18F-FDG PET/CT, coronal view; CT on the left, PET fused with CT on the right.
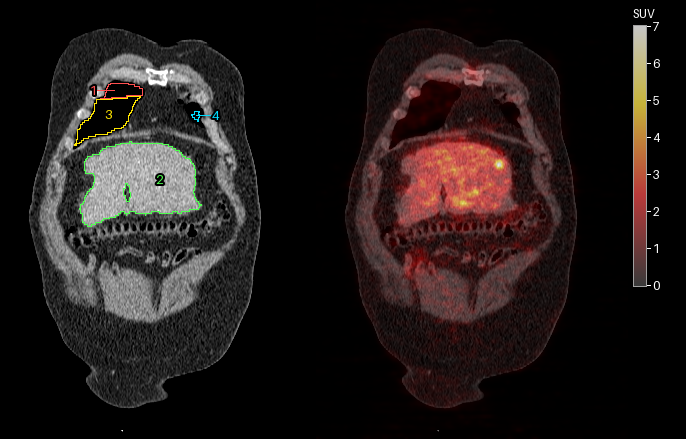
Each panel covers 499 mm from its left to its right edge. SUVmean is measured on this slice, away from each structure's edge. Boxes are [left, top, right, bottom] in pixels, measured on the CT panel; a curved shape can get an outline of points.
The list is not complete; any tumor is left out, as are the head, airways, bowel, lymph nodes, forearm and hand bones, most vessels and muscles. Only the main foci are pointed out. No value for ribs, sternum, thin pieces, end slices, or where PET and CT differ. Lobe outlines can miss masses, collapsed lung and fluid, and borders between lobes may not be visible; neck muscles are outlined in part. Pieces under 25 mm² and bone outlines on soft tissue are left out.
The plane lies in the front part of the trunk.
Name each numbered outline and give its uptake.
1: upper lobe of the right lung, mean SUV 0.6
2: liver, mean SUV 2.3 away from the foci
3: middle lobe of the right lung, mean SUV 0.5
4: upper lobe of the left lung
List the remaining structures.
Sternum: [146, 68, 167, 85]
Right ribs: [90, 88, 93, 95] and [77, 113, 79, 117]
There is a focus of increased uptake in the liver (peak above the display maximum of SUV 7), at [179, 159, 186, 168]. Focal uptake in the liver, at [141, 201, 150, 203]: SUV up to 5.4 here. There is a focus of increased uptake in the liver (SUV up to 5.0 here), at [152, 189, 161, 194].